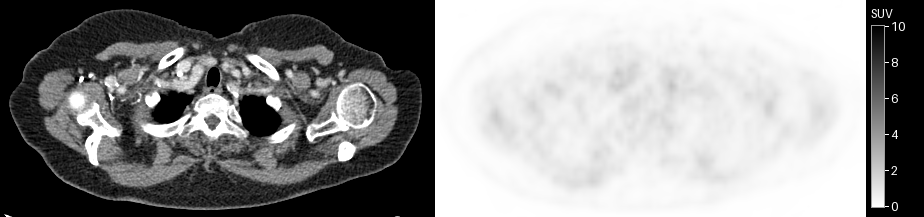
18F-FDG PET/CT, axial slice; left: CT; right: PET, darker meaning more uptake.
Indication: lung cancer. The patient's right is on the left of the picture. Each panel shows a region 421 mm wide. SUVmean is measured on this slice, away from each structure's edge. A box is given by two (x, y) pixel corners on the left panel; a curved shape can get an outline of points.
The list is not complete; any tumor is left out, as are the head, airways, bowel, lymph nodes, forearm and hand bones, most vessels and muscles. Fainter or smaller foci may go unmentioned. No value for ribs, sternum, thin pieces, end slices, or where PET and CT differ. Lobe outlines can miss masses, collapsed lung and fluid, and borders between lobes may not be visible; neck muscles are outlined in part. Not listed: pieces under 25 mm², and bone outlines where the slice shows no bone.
Level of the thoracic inlet.
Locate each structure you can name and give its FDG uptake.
Outlined structures:
Left upper lobe: (242, 98)-(278, 134)
Right upper lobe: (155, 93)-(190, 121)
Left thyroid lobe: (221, 62)-(231, 70)
Right thyroid lobe: (200, 57)-(213, 66)
Left deep back muscles: (216, 136)-(244, 160); SUVmean 0.8
Right deep back muscles: (178, 133)-(206, 158); SUVmean 0.8
Left clavicle: (249, 55)-(278, 80)
Right clavicle: (158, 48)-(182, 69)
Left humerus: (335, 83)-(374, 128); SUVmean 0.5
Right humerus: (69, 89)-(89, 111)
Left scapula: (307, 111)-(349, 139) and (338, 142)-(355, 160); SUVmean 0.7
Right scapula: (75, 103)-(120, 164); SUVmean 0.8
Vertebrae (parts of two levels): (195, 95)-(227, 112) and (179, 113)-(243, 138)
Right ribs: (145, 93)-(160, 106) and outline (188, 114) (191, 116) (174, 134) (155, 135) (145, 131) (142, 126) (148, 124) (163, 126) (179, 121)
Left ribs: (267, 96)-(280, 109) and (231, 108)-(241, 122) and (270, 124)-(294, 142)